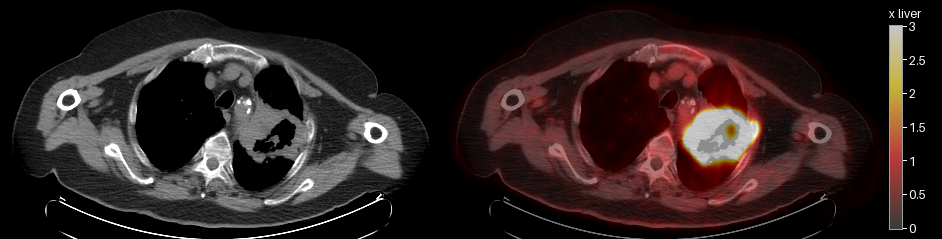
18F-FDG PET/CT, transverse slice; left: CT; right: fused PET/CT.
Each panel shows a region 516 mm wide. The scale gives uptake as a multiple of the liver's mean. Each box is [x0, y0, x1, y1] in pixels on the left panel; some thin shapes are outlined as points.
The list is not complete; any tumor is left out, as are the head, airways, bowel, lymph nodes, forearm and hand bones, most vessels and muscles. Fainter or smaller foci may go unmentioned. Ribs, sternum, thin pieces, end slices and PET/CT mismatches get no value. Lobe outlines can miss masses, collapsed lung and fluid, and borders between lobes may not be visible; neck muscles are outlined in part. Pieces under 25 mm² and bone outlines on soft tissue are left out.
Thoracic level.
[{"structure": "lower lobe of the left lung", "location": "[234, 145, 288, 188]", "uptake": "about 0.5 x liver"}, {"structure": "upper lobe of the left lung", "location": "[254, 68, 300, 106]"}, {"structure": "upper lobe of the right lung", "location": "[136, 63, 224, 169]", "uptake": "about 0.2 x liver"}, {"structure": "aorta", "location": "[235, 103, 251, 132]", "uptake": "about 0.9 x liver"}, {"structure": "left paraspinal muscles", "location": "[208, 179, 229, 197]", "uptake": "about 0.6 x liver"}, {"structure": "right paraspinal muscles", "location": "[179, 173, 202, 192]", "uptake": "about 0.4 x liver"}, {"structure": "left humerus", "location": "[364, 122, 386, 142]", "uptake": "about 0.2 x liver"}, {"structure": "right humerus", "location": "[58, 89, 80, 109]", "uptake": "about 0.2 x liver"}, {"structure": "left scapula", "location": "outline 307,178 313,181 307,189 298,190 289,197 274,203 266,202 266,200 276,200 288,196"}, {"structure": "right scapula", "location": "outline 112,141 119,147 130,169 140,177 152,177 152,181 142,182 133,177 118,157 108,154 105,147"}, {"structure": "sternum", "location": "[208, 44, 262, 63]"}, {"structure": "vertebrae (parts of two levels)", "location": "[206, 132, 230, 155] and outline 205,152 212,154 205,161 210,171 218,167 218,158 223,157 222,166 230,179 229,183 219,176 206,182 207,176 204,173 190,170 203,159", "uptake": "about 0.7 x liver"}, {"structure": "right ribs", "location": "[130, 106, 136, 122] and [135, 146, 149, 165]"}, {"structure": "left ribs", "location": "[307, 122, 313, 140] and [288, 154, 304, 178] and [227, 162, 230, 170]"}]
Increased uptake in the chest, left of the midline, next to the lower lobe of the left lung covers [237, 104, 316, 167] (peak above the display maximum of 3 x liver).